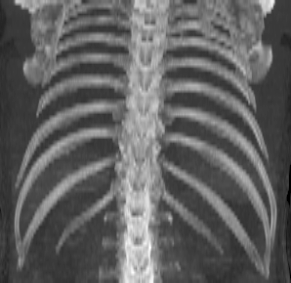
CT, coronal projection of the back half of the rib cage (maximum intensity).
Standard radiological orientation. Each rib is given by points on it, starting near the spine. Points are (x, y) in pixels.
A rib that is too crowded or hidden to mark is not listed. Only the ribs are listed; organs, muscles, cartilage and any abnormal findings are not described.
Right rib 4: (124, 11) (104, 3) (83, 7)
Right rib 5: (121, 22) (101, 20) (80, 22)
Right rib 6: (119, 41) (98, 37) (77, 39)
Right rib 7: (117, 60) (97, 55) (76, 60)
Right rib 8: (116, 82) (95, 80) (74, 83)
Right rib 9: (114, 105) (94, 107) (72, 114)
Right rib 10: (112, 130) (91, 134) (69, 142)
Right rib 11: (109, 159) (88, 170) (66, 183)
Right rib 12: (108, 197) (87, 214) (67, 230)
Left rib 3: (205, 2)
Left rib 4: (182, 12) (202, 14)
Left rib 5: (179, 26) (200, 26) (219, 35)
Left rib 6: (177, 43) (198, 42) (218, 49)
Left rib 7: (175, 64) (196, 64) (217, 68)
Left rib 8: (174, 85) (195, 85) (216, 94)
Left rib 9: (172, 112) (193, 114) (212, 123)
Left rib 10: (170, 136) (190, 143) (210, 154)
Left rib 11: (167, 166) (188, 178) (208, 194)
Left rib 12: (166, 195) (187, 216) (208, 234)